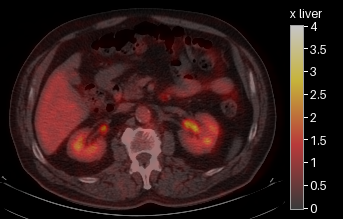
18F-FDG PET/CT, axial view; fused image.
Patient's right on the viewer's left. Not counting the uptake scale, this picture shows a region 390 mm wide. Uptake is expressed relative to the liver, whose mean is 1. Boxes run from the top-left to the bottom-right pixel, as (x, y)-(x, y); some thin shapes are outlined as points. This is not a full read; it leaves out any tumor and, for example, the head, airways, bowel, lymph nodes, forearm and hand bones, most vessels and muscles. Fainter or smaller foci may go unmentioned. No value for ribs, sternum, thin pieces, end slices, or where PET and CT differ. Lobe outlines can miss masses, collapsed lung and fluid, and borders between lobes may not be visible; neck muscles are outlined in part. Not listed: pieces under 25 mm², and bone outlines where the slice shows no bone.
Abdomen.
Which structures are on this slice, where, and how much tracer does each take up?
Anatomy and uptake:
- Gallbladder: (66, 69)-(80, 84); mean uptake 0.5 times the liver's
- Left kidney: (178, 113)-(217, 153); mean uptake 1.2 times the liver's
- Right kidney: (67, 129)-(105, 162); mean uptake 1.4 times the liver's
- Liver: (34, 53)-(89, 154); mean uptake on this slice 1.0 times the whole liver's mean
- Pancreas: (124, 75)-(141, 98); mean uptake 0.5 times the liver's
- Spleen: (227, 137)-(241, 158)
- Stomach: (104, 64)-(125, 78)
- Aorta: (135, 107)-(150, 122); mean uptake 0.8 times the liver's
- Inferior vena cava: (118, 102)-(130, 111)
- Left deep back muscles: (152, 166)-(198, 194); mean uptake 0.3 times the liver's
- Right deep back muscles: (90, 172)-(140, 198); mean uptake 0.3 times the liver's
- Left psoas: (162, 133)-(172, 154)
- Right psoas: (111, 138)-(125, 160); mean uptake 0.3 times the liver's
- Vertebrae (parts of two levels): (125, 128)-(160, 172) and outline (151, 163) (154, 168) (149, 172) (147, 180) (150, 186) (147, 189) (144, 187) (142, 175) (135, 170) (135, 168) (138, 166) (145, 169); mean uptake 0.6 times the liver's
- Right ribs: (32, 143)-(44, 162) and (79, 178)-(95, 182)
- Left ribs: (249, 124)-(256, 139) and (206, 168)-(222, 175)
Increased uptake in or close to the left kidney lies at (185, 121)-(197, 131); peak uptake 2.6 times the liver's mean. On PET there is increased uptake at (76, 143)-(80, 148), in or next to the right kidney (peak uptake 2.2 times the liver's mean).